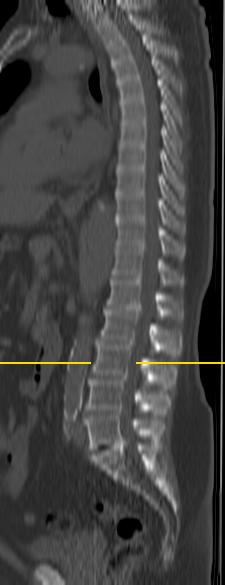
Sagittal CT along the spine; the yellow line, broken over the vertebra, marks the level of the next picture.
The line runs through the body of L3.
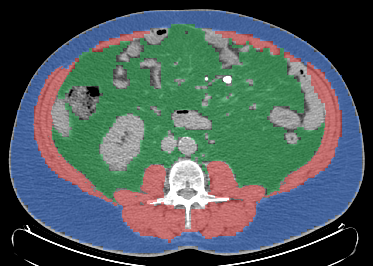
CT, axial slice, soft-tissue window, with three tissues tinted.
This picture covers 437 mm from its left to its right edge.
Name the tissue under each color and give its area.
Green: visceral fat, 337 cm²
Red: skeletal muscle, 165 cm²
Blue: subcutaneous fat, 294 cm²